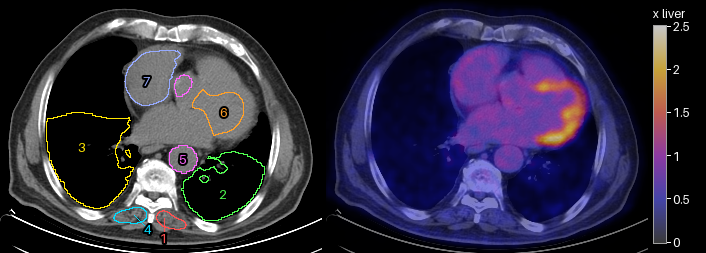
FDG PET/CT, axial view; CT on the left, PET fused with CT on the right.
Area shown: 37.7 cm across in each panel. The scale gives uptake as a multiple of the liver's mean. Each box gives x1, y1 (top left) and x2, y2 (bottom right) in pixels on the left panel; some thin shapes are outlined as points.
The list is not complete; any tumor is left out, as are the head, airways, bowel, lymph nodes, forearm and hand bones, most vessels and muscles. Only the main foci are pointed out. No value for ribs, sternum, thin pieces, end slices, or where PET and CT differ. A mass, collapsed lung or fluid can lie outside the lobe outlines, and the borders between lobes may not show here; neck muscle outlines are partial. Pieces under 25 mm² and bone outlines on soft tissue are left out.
Chest.
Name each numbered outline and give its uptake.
1: left deep back muscles, mean uptake 0.4 times the liver's
2: left lower lobe, mean uptake 0.3 times the liver's
3: right lower lobe, mean uptake 0.3 times the liver's
4: right deep back muscles, mean uptake 0.4 times the liver's
5: aorta, mean uptake 0.8 times the liver's
6: left ventricle, mean uptake 0.8 times the liver's
7: right atrium, mean uptake 0.8 times the liver's
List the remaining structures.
Right middle lobe: x1=47 y1=39 x2=134 y2=117; mean uptake 0.2 times the liver's
Left upper lobe: x1=235 y1=116 x2=270 y2=165; mean uptake 0.2 times the liver's
Myocardium: outline 222,80 239,83 254,102 254,116 249,128 238,139 228,143 220,143 214,136 227,133 240,123 244,115 244,102 234,91 210,94 203,88 205,83; mean uptake 1.8 times the liver's
Left atrium: x1=136 y1=105 x2=212 y2=143; mean uptake 0.8 times the liver's
Right ventricle: x1=187 y1=54 x2=239 y2=83; mean uptake 0.8 times the liver's
Sternum: x1=154 y1=26 x2=181 y2=41
Vertebrae (parts of three levels): x1=138 y1=162 x2=173 y2=192 and x1=138 y1=196 x2=148 y2=200 and x1=158 y1=198 x2=166 y2=201 and x1=135 y1=199 x2=170 y2=212 and x1=148 y1=213 x2=153 y2=222
Right ribs: x1=38 y1=82 x2=51 y2=134 and outline 47,163 50,165 61,187 62,198 48,179 45,170 45,164 and x1=128 y1=184 x2=137 y2=203 and x1=80 y1=209 x2=102 y2=219
Left ribs: x1=243 y1=57 x2=258 y2=77 and x1=268 y1=131 x2=278 y2=174 and x1=170 y1=190 x2=175 y2=203 and outline 257,196 262,198 257,207 248,216 236,222 240,216 240,212 and x1=194 y1=219 x2=215 y2=231